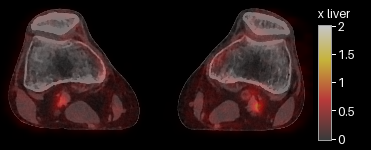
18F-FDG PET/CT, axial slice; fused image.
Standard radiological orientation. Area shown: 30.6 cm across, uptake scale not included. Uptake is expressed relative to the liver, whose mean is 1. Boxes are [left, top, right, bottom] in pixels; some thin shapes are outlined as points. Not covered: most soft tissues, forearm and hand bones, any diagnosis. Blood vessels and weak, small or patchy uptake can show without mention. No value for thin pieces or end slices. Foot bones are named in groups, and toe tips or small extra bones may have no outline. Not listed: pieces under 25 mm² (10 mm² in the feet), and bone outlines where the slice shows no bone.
Knee region.
Left femur, [209, 36, 292, 93], mean uptake 0.1 times the liver's. Right femur, [23, 35, 106, 92], mean uptake 0.1 times the liver's. Left patella, [242, 11, 289, 35], mean uptake 0.1 times the liver's. Right patella [32, 11, 79, 34]: mean uptake 0.1 times the liver's.